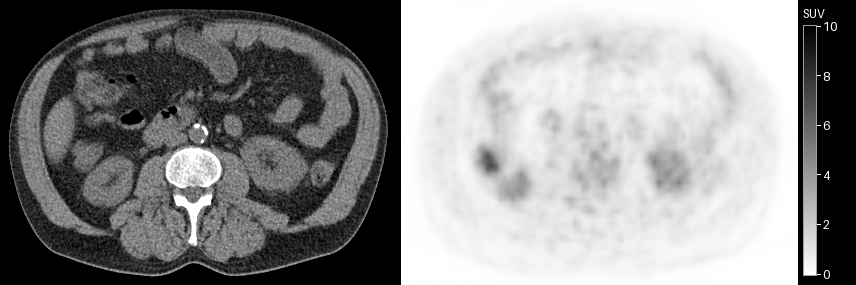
PET/CT with FDG, axial slice; CT on the left, PET in inverted gray scale on the right.
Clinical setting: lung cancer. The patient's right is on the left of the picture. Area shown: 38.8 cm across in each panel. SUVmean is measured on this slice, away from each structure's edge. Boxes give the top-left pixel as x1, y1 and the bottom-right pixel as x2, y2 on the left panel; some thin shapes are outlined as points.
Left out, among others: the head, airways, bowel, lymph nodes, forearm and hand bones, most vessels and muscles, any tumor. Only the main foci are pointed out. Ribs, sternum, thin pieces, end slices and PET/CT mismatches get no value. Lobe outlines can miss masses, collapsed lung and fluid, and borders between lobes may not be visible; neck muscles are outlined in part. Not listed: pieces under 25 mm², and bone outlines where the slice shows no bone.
Abdominal level.
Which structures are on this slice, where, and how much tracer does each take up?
On this slice:
- Left kidney: x1=241 y1=137 x2=306 y2=188; SUVmean 2.8
- Right kidney: x1=84 y1=155 x2=132 y2=205; SUVmean 2.7
- Liver: x1=44 y1=98 x2=74 y2=160
- Aorta: x1=189 y1=124 x2=208 y2=142; SUVmean 1.9
- Inferior vena cava: x1=166 y1=134 x2=186 y2=146
- Left deep back muscles: x1=201 y1=207 x2=260 y2=259; SUVmean 0.8
- Right deep back muscles: x1=124 y1=209 x2=188 y2=257; SUVmean 0.9
- Left psoas: x1=223 y1=154 x2=248 y2=196; SUVmean 0.9
- Right psoas: x1=136 y1=157 x2=165 y2=196; SUVmean 1.3
- Vertebra: x1=166 y1=149 x2=220 y2=186 and outline 209,195 211,197 209,203 198,209 195,217 195,243 190,243 192,234 190,215 185,206 176,205 175,198 185,198 194,204; SUVmean 2.6
Increased uptake in or close to the left kidney lies at x1=251 y1=157 x2=257 y2=166, x1=263 y1=169 x2=270 y2=177 and x1=274 y1=178 x2=280 y2=185; highest among them: peak SUV 4.8 in this picture. On PET there is increased uptake at x1=78 y1=150 x2=98 y2=173, x1=115 y1=188 x2=121 y2=193 and x1=119 y1=174 x2=122 y2=184, in or next to the right kidney (highest among them: peak SUV 7.0 in this picture).